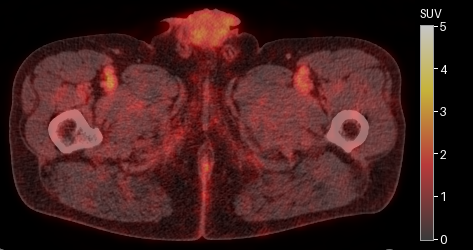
[18F]FDG PET/CT, axial slice; fused image.
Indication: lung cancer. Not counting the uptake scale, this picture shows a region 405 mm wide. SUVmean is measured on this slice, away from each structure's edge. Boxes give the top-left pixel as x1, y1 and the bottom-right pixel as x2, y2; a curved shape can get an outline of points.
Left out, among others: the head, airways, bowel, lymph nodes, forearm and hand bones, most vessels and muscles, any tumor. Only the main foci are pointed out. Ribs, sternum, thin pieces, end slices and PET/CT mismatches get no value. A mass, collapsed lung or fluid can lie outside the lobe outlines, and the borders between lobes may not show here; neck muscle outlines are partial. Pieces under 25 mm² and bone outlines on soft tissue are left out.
Level of the upper thighs, below the pelvic bones.
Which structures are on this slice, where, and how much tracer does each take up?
Structures:
- Left gluteus maximus: x1=239 y1=158 x2=355 y2=218; SUVmean 0.6
- Right gluteus maximus: x1=50 y1=164 x2=169 y2=218; SUVmean 0.6
- Left femur: x1=327 y1=109 x2=368 y2=151; SUVmean 0.8
- Right femur: x1=48 y1=109 x2=101 y2=152; SUVmean 0.9